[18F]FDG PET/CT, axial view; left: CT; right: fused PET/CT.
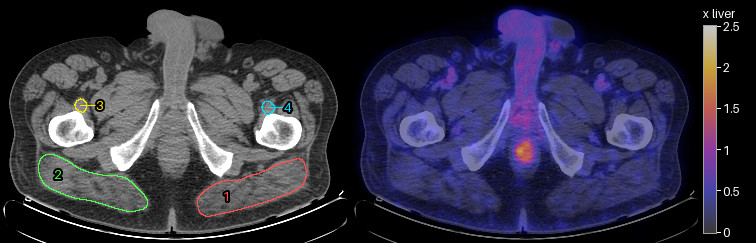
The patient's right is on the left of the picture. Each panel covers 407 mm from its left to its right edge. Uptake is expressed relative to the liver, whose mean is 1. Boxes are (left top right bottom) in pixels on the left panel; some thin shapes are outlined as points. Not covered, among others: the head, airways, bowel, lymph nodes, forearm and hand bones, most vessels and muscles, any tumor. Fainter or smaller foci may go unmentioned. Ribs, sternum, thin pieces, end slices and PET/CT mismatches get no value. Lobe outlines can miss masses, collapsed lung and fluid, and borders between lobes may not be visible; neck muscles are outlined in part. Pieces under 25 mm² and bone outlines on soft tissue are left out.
The slice passes through the pelvis.
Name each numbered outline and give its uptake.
1: left gluteus maximus, mean uptake 0.3 times the liver's
2: right gluteus maximus, mean uptake 0.3 times the liver's
3: right iliopsoas
4: left iliopsoas
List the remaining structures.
Left inferior pubic (ischiopubic) ramus and ischium: outline 187,103 193,106 207,137 219,148 232,154 229,167 220,176 211,171 201,154 186,114; mean uptake 0.3 times the liver's
Right inferior pubic (ischiopubic) ramus and ischium: outline 156,100 159,103 159,112 142,149 130,166 122,171 114,163 110,150 130,140 143,127; mean uptake 0.4 times the liver's
Left femur: (257 113 301 150); mean uptake 0.3 times the liver's
Right femur: (48 111 92 147); mean uptake 0.4 times the liver's